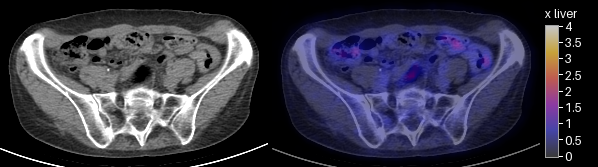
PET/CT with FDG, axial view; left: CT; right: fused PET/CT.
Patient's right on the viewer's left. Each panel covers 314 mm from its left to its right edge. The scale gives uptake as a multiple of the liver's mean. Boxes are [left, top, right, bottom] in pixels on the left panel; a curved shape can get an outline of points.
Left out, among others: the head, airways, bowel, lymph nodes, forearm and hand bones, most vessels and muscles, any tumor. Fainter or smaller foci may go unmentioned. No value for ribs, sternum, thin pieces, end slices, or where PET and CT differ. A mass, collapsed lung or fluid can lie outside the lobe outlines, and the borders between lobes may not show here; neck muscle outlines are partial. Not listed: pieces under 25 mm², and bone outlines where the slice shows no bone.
The slice passes through the pelvis.
The left iliac artery is at [167, 66, 170, 74]. Right iliac artery at [105, 68, 112, 75]. Left iliac vein at [163, 76, 176, 88]. Right iliac vein at [102, 74, 115, 88]. The left deep back muscles are at [147, 131, 173, 148], mean uptake 0.4 times the liver's. The right deep back muscles are at [114, 136, 136, 149], mean uptake 0.3 times the liver's. The right gluteus maximus is at outline 56,123 63,124 79,132 86,138 87,143 83,143 71,135 60,131 55,127 54,125. Left gluteus medius outline 243,64 246,72 233,94 209,122 200,124 198,114 206,96: mean uptake 0.3 times the liver's. Right gluteus medius, outline 21,70 30,73 69,104 77,113 80,126 76,128 43,110 24,85 20,77, mean uptake 0.3 times the liver's. Left psoas, [169, 59, 193, 81], mean uptake 0.3 times the liver's. Left iliacus: [189, 72, 216, 92]. Right psoas, [80, 66, 109, 86], mean uptake 0.3 times the liver's. The right iliacus is at [56, 75, 86, 92]. The left ilium is at outline 233,29 240,32 250,45 249,62 244,61 230,71 202,97 195,113 192,136 183,144 172,129 173,119 186,103 187,97 208,84 226,64 229,55 228,34, mean uptake 0.4 times the liver's. Right ilium outline 36,33 43,37 42,55 49,71 69,89 93,96 98,115 110,137 110,142 105,147 97,146 89,138 73,103 31,69 21,47 28,37: mean uptake 0.5 times the liver's. The sacrum is at [95, 83, 186, 145], mean uptake 0.5 times the liver's.